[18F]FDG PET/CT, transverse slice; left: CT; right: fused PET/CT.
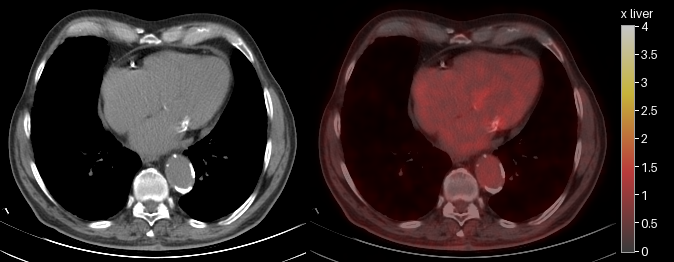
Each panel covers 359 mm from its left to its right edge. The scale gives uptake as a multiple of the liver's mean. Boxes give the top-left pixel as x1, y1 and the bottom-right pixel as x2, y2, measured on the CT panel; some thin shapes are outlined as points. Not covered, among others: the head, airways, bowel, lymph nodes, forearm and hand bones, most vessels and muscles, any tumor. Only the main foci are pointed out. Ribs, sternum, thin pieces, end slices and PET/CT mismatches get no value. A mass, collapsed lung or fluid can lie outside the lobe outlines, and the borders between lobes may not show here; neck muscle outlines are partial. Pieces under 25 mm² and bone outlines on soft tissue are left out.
Chest.
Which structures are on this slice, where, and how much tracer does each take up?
[{"structure": "left lower lobe", "location": "x1=179 y1=111 x2=267 y2=220", "uptake": "mean uptake 0.2 times the liver's"}, {"structure": "right lower lobe", "location": "x1=32 y1=124 x2=140 y2=219", "uptake": "mean uptake 0.2 times the liver's"}, {"structure": "right middle lobe", "location": "x1=31 y1=37 x2=108 y2=133", "uptake": "mean uptake 0.2 times the liver's"}, {"structure": "left upper lobe", "location": "x1=219 y1=51 x2=265 y2=121", "uptake": "mean uptake 0.2 times the liver's"}, {"structure": "myocardium", "location": "outline 210,57 219,58 230,67 231,87 212,122 202,129 190,131 186,129 206,115 223,90 225,73 219,64 209,63 195,71 163,109 158,101 183,70", "uptake": "mean uptake 0.8 times the liver's"}, {"structure": "left atrium", "location": "x1=131 y1=113 x2=183 y2=152", "uptake": "mean uptake 0.8 times the liver's"}, {"structure": "right atrium", "location": "x1=100 y1=67 x2=156 y2=131", "uptake": "mean uptake 0.8 times the liver's"}, {"structure": "left ventricle", "location": "x1=164 y1=64 x2=224 y2=128", "uptake": "mean uptake 0.8 times the liver's"}, {"structure": "right ventricle", "location": "x1=134 y1=51 x2=203 y2=101", "uptake": "mean uptake 0.7 times the liver's"}, {"structure": "aorta", "location": "x1=165 y1=155 x2=194 y2=187", "uptake": "mean uptake 0.8 times the liver's"}, {"structure": "left deep back muscles", "location": "x1=155 y1=221 x2=201 y2=238", "uptake": "mean uptake 0.4 times the liver's"}, {"structure": "right deep back muscles", "location": "x1=109 y1=220 x2=146 y2=237", "uptake": "mean uptake 0.4 times the liver's"}, {"structure": "sternum", "location": "x1=143 y1=36 x2=157 y2=42"}, {"structure": "vertebrae (parts of three levels)", "location": "x1=134 y1=169 x2=166 y2=193 and x1=146 y1=193 x2=165 y2=200 and x1=134 y1=203 x2=143 y2=209 and x1=158 y1=205 x2=165 y2=210 and x1=133 y1=209 x2=168 y2=224 and x1=147 y1=231 x2=152 y2=236"}, {"structure": "right ribs", "location": "x1=35 y1=61 x2=44 y2=82 and x1=24 y1=115 x2=30 y2=136 and x1=31 y1=163 x2=52 y2=201 and x1=128 y1=196 x2=133 y2=205 and x1=91 y1=221 x2=111 y2=227"}, {"structure": "left ribs", "location": "x1=234 y1=41 x2=253 y2=62 and x1=264 y1=89 x2=272 y2=118 and x1=264 y1=142 x2=270 y2=169 and outline 252,194 254,194 254,197 251,203 238,217 228,224 219,224 231,216 and x1=168 y1=198 x2=172 y2=207 and x1=188 y1=220 x2=205 y2=227"}]